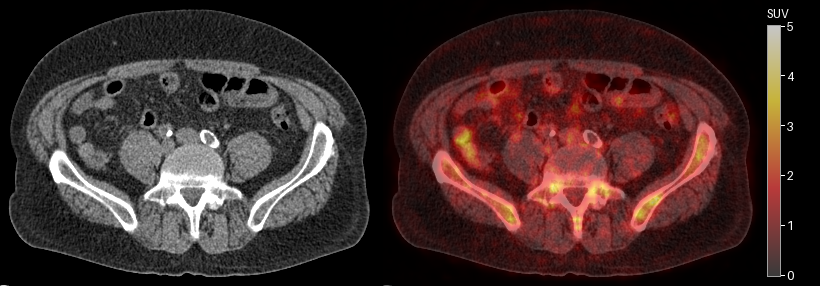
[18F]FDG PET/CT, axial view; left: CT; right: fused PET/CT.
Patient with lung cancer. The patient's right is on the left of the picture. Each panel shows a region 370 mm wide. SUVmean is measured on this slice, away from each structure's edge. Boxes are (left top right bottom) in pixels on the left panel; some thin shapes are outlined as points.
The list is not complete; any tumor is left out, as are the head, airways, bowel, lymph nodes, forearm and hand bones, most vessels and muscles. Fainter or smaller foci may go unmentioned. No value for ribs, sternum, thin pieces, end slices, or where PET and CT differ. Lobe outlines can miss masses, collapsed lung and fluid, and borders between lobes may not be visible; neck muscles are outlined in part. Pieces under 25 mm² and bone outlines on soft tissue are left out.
Pelvic level.
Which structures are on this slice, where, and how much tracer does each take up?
Left iliac artery at (201 130 220 148). Right iliac artery at (158 124 172 137). Left common iliac vein, (176 129 200 143), SUVmean about 1.9. The right common iliac vein is at (161 139 174 152). Left deep back muscles (202 212 246 251): SUVmean about 0.9. The right deep back muscles are at (141 210 187 251), SUVmean about 0.9. Left gluteus medius, (267 159 335 226), SUVmean about 0.8. Right gluteus medius (56 186 117 226): SUVmean about 0.8. Left psoas (228 133 269 175): SUVmean about 1.0. The left iliacus is at outline 308,136 311,141 301,168 278,185 262,192 261,187 264,184 292,168. The right psoas is at (121 132 160 180), SUVmean about 0.9. Right iliacus: (88 178 121 194). Left ilium, outline 318,121 331,132 331,155 317,174 275,202 258,231 251,231 247,222 255,202 291,181 301,171, SUVmean about 2.4. The right ilium is at outline 56,149 63,150 85,181 129,204 137,219 134,231 127,231 97,198 64,181 54,180 50,158, SUVmean about 2.1. Vertebra outline 162,172 218,176 225,186 237,189 240,197 224,198 221,203 214,198 205,201 198,216 195,237 190,232 190,216 177,201 162,205 160,201 145,198 145,193 158,185: SUVmean about 2.4.